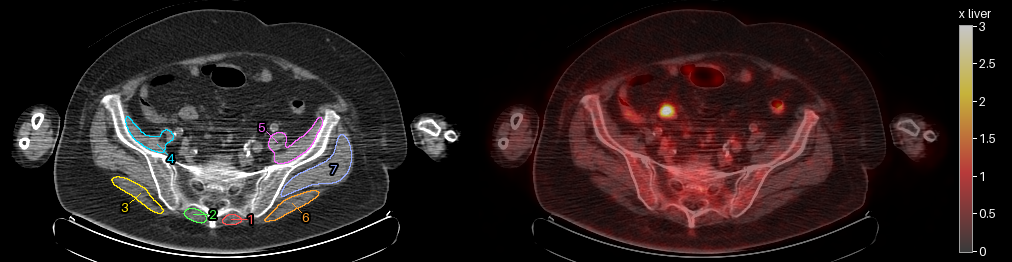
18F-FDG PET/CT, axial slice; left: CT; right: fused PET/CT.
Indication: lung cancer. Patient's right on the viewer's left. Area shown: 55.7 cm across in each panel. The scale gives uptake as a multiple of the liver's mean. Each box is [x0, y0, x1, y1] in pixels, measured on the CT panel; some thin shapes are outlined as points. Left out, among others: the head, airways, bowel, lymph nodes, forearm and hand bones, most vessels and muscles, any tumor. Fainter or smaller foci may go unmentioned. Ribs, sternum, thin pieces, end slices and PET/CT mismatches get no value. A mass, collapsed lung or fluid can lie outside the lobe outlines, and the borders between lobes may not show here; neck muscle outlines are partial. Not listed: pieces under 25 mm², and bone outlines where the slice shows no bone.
Pelvis.
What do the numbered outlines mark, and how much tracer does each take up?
1: left deep back muscles
2: right deep back muscles, mean uptake 0.5 times the liver's
3: right gluteus maximus, mean uptake 0.3 times the liver's
4: right iliopsoas, mean uptake 0.5 times the liver's
5: left iliopsoas, mean uptake 0.4 times the liver's
6: left gluteus maximus, mean uptake 0.3 times the liver's
7: left gluteus medius, mean uptake 0.3 times the liver's
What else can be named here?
Left iliac artery: [270, 124, 277, 131]
Right iliac artery: [174, 128, 182, 136]
Left iliac vein: [252, 143, 262, 152]
Right iliac vein: [182, 139, 188, 148]
Right gluteus medius: [90, 123, 151, 184]; mean uptake 0.4 times the liver's
Left gluteus minimus: [300, 162, 311, 168]
Right gluteus minimus: outline 105,112 110,117 117,136 132,151 113,141 106,124
Left ilium: outline 328,110 333,111 338,120 329,133 322,153 290,171 270,207 261,215 253,216 251,205 266,175 266,169 287,164 306,152 316,139; mean uptake 0.7 times the liver's
Right ilium: outline 109,95 118,95 129,134 139,144 169,159 177,194 174,209 170,209 160,199 144,155 118,137 111,113 101,102; mean uptake 0.8 times the liver's
Sacrum: [170, 160, 265, 227]; mean uptake 0.7 times the liver's
There is increased uptake outside the named organs at [182, 105, 193, 115] (peak above 3 times the liver's mean, the top of the scale).